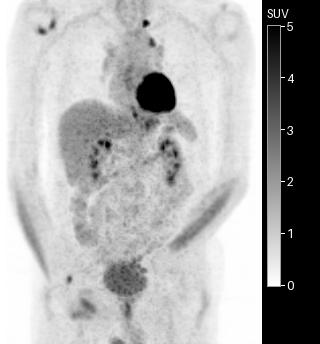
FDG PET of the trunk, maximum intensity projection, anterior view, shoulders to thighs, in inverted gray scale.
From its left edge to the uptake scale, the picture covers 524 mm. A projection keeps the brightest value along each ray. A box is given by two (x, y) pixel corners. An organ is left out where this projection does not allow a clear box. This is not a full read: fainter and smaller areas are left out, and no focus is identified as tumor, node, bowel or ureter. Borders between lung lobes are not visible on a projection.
[{"structure": "heart", "location": "(107, 64)-(177, 119)", "uptake": "peak over SUV 5, where the scale ends"}, {"structure": "liver", "location": "(57, 99)-(161, 186)", "uptake": "projected value about SUV 2.1"}, {"structure": "spleen", "location": "(153, 104)-(199, 143)", "uptake": "projected value about SUV 1.5"}, {"structure": "left kidney", "location": "(153, 130)-(185, 189)", "uptake": "peak over SUV 5, where the scale ends"}, {"structure": "right kidney", "location": "(82, 131)-(115, 186)", "uptake": "peak over SUV 5, where the scale ends"}, {"structure": "urinary bladder", "location": "(103, 260)-(147, 299)", "uptake": "peak SUV 3.9 in this picture"}]
There is a focus of increased uptake in the left lung field, in or next to the left upper lobe (peak over SUV 5, where the scale ends), at (141, 20)-(150, 27). There is a focus of increased uptake at the level of the chest, 18 cm right of the midline (peak SUV 3.9 in this picture), at (37, 28)-(46, 35). There is a focus of increased uptake in the chest, left of the midline (peak SUV 3.9 in this picture), at (148, 37)-(155, 47). Focal uptake at the level of the chest, 16 cm right of the midline, at (49, 20)-(55, 29): peak SUV 3.5 in this picture.